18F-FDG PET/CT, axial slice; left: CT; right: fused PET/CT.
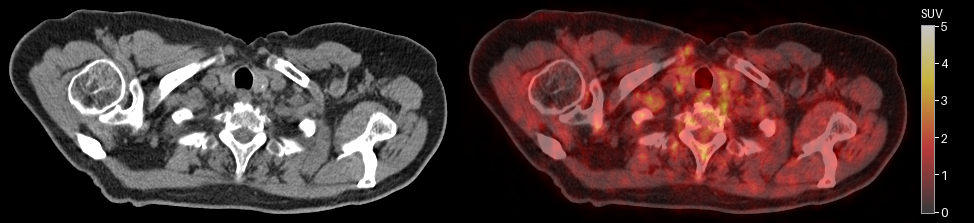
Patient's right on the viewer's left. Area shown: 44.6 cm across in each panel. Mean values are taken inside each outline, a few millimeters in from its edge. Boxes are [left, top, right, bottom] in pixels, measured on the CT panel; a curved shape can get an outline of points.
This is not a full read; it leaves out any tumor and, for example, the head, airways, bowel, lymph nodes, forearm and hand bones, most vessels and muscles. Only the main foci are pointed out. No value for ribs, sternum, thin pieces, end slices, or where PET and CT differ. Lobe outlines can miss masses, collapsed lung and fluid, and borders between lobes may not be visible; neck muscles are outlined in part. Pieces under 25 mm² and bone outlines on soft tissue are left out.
Lower neck and top of the chest.
On this slice:
- Left thyroid lobe: [250, 67, 267, 92]; SUVmean 2.0
- Right thyroid lobe: [220, 71, 235, 93]
- Left deep back muscles: [249, 151, 275, 181]; SUVmean 1.4
- Right deep back muscles: [203, 147, 232, 175]; SUVmean 1.2
- Left clavicle: [268, 58, 308, 86]; SUVmean 1.2
- Right clavicle: outline 217,55 223,59 200,69 162,95 161,82 167,75; SUVmean 1.1
- Right humerus: [68, 59, 124, 115]; SUVmean 0.7
- Left scapula: outline 375,113 388,117 395,125 395,133 373,145 376,160 374,184 359,187 364,174 361,157 353,155 360,162 349,156 337,161 337,158 343,153 341,145 359,137; SUVmean 1.2
- Right scapula: [96, 81, 143, 132] and [78, 134, 104, 159]; SUVmean 0.8
- Vertebrae (parts of two levels): [220, 105, 265, 176] and [203, 137, 217, 149] and [267, 140, 282, 155]; SUVmean 2.1
- Right ribs: [173, 110, 192, 122] and [180, 133, 207, 146]
- Left ribs: [300, 120, 314, 135] and [280, 138, 301, 153]